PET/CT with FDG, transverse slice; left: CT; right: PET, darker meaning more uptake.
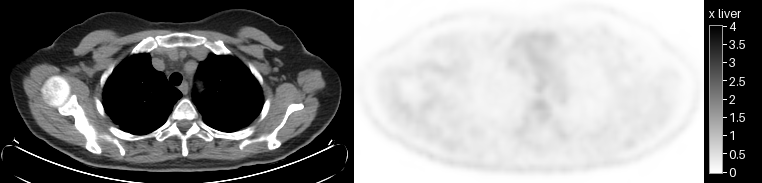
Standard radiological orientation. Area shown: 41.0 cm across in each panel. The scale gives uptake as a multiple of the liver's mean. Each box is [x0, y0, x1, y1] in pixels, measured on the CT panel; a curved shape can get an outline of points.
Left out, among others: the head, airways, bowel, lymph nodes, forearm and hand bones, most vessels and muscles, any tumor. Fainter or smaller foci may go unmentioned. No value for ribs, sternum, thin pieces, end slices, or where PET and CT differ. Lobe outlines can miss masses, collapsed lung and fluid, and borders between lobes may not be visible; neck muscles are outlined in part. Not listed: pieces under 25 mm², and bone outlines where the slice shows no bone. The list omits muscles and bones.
Chest.
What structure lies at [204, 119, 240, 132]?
Left lower lobe.
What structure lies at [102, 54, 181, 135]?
Right upper lobe, mean uptake 0.2 times the liver's.
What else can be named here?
Left upper lobe: [193, 54, 263, 127]; mean uptake 0.2 times the liver's